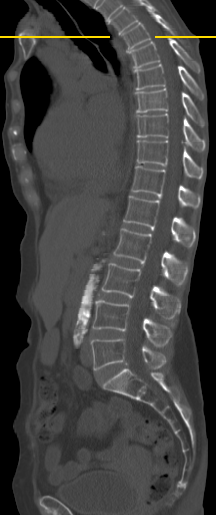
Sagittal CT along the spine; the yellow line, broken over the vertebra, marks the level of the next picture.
The line crosses the T6 vertebral body.
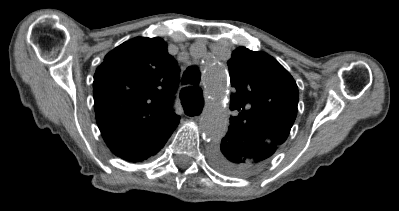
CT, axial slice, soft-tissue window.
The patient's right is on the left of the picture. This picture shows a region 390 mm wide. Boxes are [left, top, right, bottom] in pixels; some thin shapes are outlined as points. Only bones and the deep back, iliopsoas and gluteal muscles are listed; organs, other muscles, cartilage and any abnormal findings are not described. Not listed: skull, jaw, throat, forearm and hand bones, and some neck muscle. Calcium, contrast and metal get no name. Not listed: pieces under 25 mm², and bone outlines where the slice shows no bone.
Structures:
T6 vertebra: [169, 124, 200, 157] and [177, 178, 183, 188]
Part of T7: [147, 158, 176, 179] and [186, 163, 197, 174] and [200, 177, 211, 185]
Left 1st rib: [247, 35, 259, 49]
Left 2nd rib: [277, 56, 289, 69]
Left 3rd rib: [297, 80, 303, 88]
Left 4th rib: [298, 101, 303, 112]
Left 5th rib: [290, 124, 297, 137]
Left 6th rib: [270, 153, 283, 168]
Left 7th rib: outline 201,156 215,172 229,178 248,181 248,185 223,185 215,182 199,166 198,159
Right 1st rib: [143, 26, 153, 37]
Right 2nd rib: [115, 35, 129, 45]
Right 3rd rib: [92, 58, 99, 65]
Right 4th rib: [87, 75, 92, 83]
Right 5th rib: [87, 95, 92, 108]
Right 6th rib: [92, 124, 99, 139]
Right 7th rib: outline 166,149 169,151 167,160 147,171 137,169 137,166 132,169 118,168 109,160 117,158 124,163 137,166 156,160
Sternum: [176, 19, 231, 39]
Left humerus: [337, 61, 371, 99]
Right humerus: [27, 15, 69, 65]
Left scapula: outline 330,90 343,100 342,109 333,119 313,131 307,147 288,168 262,185 303,149
Right scapula: outline 67,56 71,56 76,115 82,134 95,157 109,167 108,172 91,156 76,124 74,103 50,72 51,65
Left deep back muscles: [184, 178, 209, 192]
Right deep back muscles: [150, 175, 174, 188]